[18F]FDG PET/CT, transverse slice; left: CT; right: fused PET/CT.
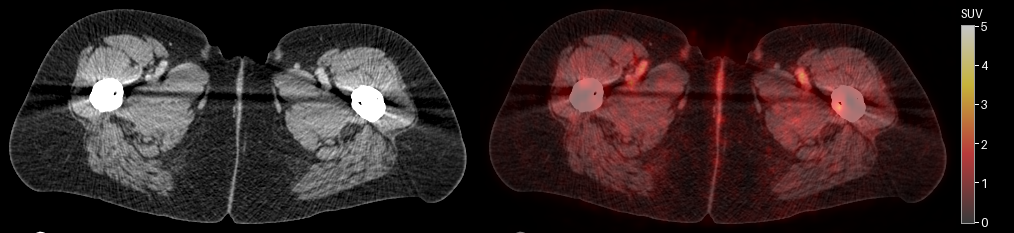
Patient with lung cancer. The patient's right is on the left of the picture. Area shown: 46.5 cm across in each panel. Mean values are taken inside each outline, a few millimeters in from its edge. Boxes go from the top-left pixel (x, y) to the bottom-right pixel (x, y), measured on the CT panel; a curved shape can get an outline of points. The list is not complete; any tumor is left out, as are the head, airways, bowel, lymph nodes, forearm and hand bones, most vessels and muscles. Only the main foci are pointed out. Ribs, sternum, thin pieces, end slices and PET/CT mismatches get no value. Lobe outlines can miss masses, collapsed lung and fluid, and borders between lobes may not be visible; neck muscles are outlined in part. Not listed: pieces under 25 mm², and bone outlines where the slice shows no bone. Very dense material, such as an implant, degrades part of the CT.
Level of the upper thighs, below the pelvic bones.
[{"structure": "left gluteus maximus", "location": "(301, 135) to (390, 195)", "uptake": "mean SUV 0.7"}, {"structure": "right gluteus maximus", "location": "(89, 128) to (168, 189)", "uptake": "mean SUV 0.7"}, {"structure": "left femur", "location": "(352, 85) to (385, 122)", "uptake": "mean SUV 1.0"}, {"structure": "right femur", "location": "(89, 78) to (122, 111)", "uptake": "mean SUV 0.8"}]